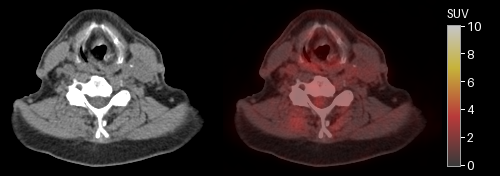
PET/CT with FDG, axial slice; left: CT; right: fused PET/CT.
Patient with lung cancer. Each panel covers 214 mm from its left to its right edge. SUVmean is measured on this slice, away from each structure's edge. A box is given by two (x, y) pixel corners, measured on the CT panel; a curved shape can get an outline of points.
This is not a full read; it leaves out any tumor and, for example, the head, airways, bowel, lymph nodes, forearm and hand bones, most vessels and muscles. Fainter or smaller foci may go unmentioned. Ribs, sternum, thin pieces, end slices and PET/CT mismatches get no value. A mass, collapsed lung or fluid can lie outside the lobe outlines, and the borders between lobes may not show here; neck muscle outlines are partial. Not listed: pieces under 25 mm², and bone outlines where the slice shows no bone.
Level of the middle cervical spine.
| Structure | Location | Uptake |
|---|---|---|
| left deep back muscles (part) | (111, 116)-(133, 133) | SUVmean 1.6 |
| right deep back muscles (part) | (65, 119)-(84, 132) | - |
| cervical vertebrae (parts of two levels) | (69, 76)-(111, 95) and outline (123, 90) (130, 96) (127, 102) (111, 104) (99, 116) (101, 127) (108, 138) (99, 129) (99, 117) (85, 100) (69, 92) (79, 91) (91, 107) (99, 110) (107, 107) (112, 97) and (68, 93)-(85, 106) | SUVmean 1.9 |